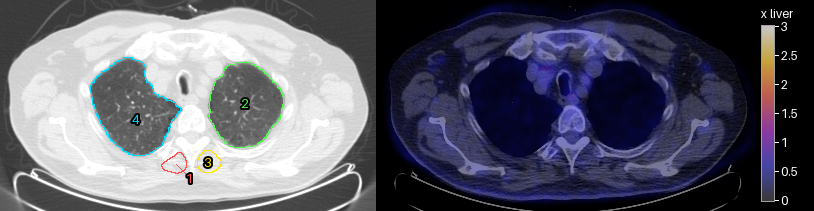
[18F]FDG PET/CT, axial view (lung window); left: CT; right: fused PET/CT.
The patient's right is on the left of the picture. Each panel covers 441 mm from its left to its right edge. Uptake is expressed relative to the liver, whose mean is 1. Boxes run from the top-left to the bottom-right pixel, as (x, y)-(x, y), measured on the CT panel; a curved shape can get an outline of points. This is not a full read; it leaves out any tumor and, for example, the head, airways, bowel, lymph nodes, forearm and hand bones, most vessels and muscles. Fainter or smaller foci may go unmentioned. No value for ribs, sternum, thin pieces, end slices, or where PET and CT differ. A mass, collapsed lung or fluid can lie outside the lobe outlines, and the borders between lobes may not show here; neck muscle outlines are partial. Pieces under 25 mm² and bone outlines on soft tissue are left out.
The slice passes through the chest.
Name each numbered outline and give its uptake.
1: right deep back muscles, mean uptake 0.2 times the liver's
2: left upper lobe, mean uptake 0.2 times the liver's
3: left deep back muscles, mean uptake 0.3 times the liver's
4: right upper lobe, mean uptake 0.2 times the liver's
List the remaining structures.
Left clavicle: (204, 44)-(218, 55)
Right clavicle: (155, 47)-(175, 59)
Left scapula: outline (314, 119) (328, 122) (313, 131) (309, 143) (295, 156) (295, 173) (285, 175) (277, 168) (245, 167) (249, 162) (265, 165) (290, 156) (307, 140); mean uptake 0.2 times the liver's
Right scapula: outline (51, 117) (64, 118) (64, 130) (68, 140) (89, 160) (107, 166) (121, 166) (123, 172) (117, 169) (82, 172) (82, 156) (65, 140) (62, 127) (49, 120)
Sternum: (159, 29)-(215, 49)
Vertebrae (parts of two levels): (178, 106)-(204, 132) and outline (206, 138) (208, 142) (194, 158) (191, 172) (189, 160) (177, 141) (193, 145) and (177, 138)-(184, 141) and (163, 147)-(176, 159) and (214, 149)-(222, 156); mean uptake 0.5 times the liver's
Right ribs: (126, 46)-(147, 59) and (94, 63)-(107, 72) and (81, 84)-(89, 97) and (89, 114)-(102, 138) and (160, 140)-(172, 156)
Left ribs: (230, 40)-(254, 60) and (273, 74)-(287, 89) and (283, 105)-(291, 119) and (215, 141)-(271, 157)